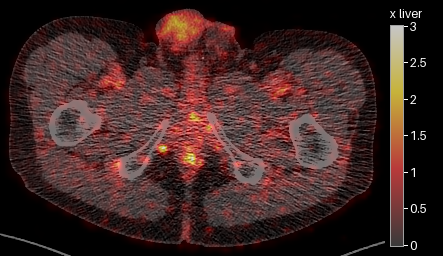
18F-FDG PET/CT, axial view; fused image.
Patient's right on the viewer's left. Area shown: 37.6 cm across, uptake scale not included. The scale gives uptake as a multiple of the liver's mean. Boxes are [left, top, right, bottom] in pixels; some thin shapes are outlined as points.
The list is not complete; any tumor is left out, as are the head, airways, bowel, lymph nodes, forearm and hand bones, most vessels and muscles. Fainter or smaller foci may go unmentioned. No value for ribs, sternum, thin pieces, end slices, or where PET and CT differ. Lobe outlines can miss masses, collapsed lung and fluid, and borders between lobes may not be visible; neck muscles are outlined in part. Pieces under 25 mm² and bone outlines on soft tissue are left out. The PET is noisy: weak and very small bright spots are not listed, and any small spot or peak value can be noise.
The slice passes through the pelvis.
Left gluteus maximus [206, 173, 339, 225]: mean uptake 0.2 times the liver's. The right gluteus maximus is at [38, 151, 165, 218], mean uptake 0.3 times the liver's. The left iliopsoas is at [288, 100, 302, 113]. Left inferior pubic (ischiopubic) ramus and ischium outline 206,112 216,117 225,136 240,151 264,162 264,172 256,184 245,184 235,178 234,166 212,133: mean uptake 0.3 times the liver's. Right inferior pubic (ischiopubic) ramus and ischium, outline 171,114 167,130 150,152 139,176 128,179 118,175 118,157 141,148, mean uptake 0.3 times the liver's. Left femur [289, 114, 337, 169]: mean uptake 0.1 times the liver's. Right femur [49, 99, 100, 146]: mean uptake 0.1 times the liver's.